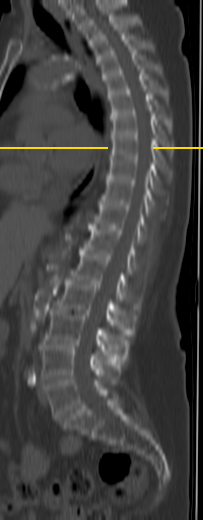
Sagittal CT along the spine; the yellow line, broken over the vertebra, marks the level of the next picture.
The line runs through the body of T8.
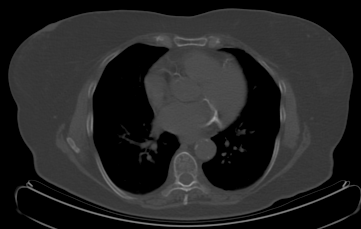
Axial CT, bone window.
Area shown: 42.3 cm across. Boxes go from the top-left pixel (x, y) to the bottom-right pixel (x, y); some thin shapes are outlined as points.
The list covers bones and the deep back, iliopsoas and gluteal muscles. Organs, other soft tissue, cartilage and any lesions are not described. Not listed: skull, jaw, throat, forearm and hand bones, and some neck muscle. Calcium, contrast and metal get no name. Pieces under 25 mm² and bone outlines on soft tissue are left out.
The part of T7 is at (183, 194) to (186, 203). T8 vertebra at outline (182, 152) (188, 153) (194, 159) (196, 180) (208, 189) (207, 192) (198, 188) (176, 188) (165, 196) (162, 194) (176, 180) (174, 159). Left 5th rib: (260, 61) to (273, 74). The left 6th rib is at (279, 81) to (285, 93). Left 7th rib at (280, 107) to (285, 122). The left 8th rib is at (262, 139) to (278, 179). Right 5th rib at (102, 53) to (116, 65). Right 6th rib at (88, 83) to (95, 97). The right 7th rib is at (87, 114) to (92, 136). Right 8th rib at outline (97, 157) (110, 181) (122, 192) (135, 199) (122, 197) (108, 184) (100, 171) (96, 160). The sternum is at (173, 37) to (207, 46). The right scapula is at (68, 138) to (78, 151). Left deep back muscles: (190, 191) to (215, 201). Right deep back muscles at (157, 191) to (182, 203).